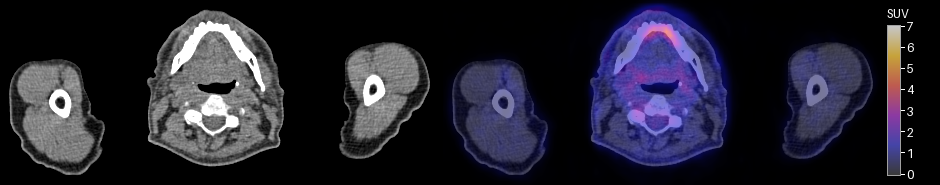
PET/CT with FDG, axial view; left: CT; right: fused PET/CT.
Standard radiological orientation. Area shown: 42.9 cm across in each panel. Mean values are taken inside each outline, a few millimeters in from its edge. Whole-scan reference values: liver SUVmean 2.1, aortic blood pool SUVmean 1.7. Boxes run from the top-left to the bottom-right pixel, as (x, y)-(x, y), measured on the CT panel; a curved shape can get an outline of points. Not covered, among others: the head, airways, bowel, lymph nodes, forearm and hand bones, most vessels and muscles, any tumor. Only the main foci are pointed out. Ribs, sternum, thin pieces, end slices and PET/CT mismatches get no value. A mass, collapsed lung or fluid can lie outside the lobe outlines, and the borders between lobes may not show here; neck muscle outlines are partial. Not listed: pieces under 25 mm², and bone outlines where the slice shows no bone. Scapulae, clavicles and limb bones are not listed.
Level of the upper cervical spine.
| Structure | Location |
|---|---|
| cervical vertebrae (parts of two levels) | (208, 94)-(223, 106) and (202, 104)-(212, 115) and (216, 105)-(238, 126) and (184, 110)-(224, 135) |
A focus of increased uptake lies at the level of the upper neck, over 4 cm in front of the spine, near the midline, at (202, 26)-(232, 43); peak SUV 4.3 in this picture.